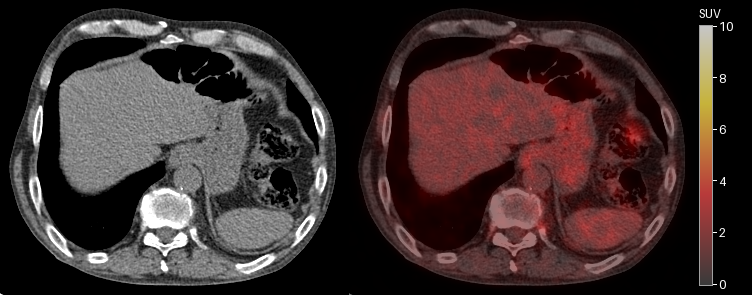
18F-FDG PET/CT, axial view; CT on the left, PET fused with CT on the right.
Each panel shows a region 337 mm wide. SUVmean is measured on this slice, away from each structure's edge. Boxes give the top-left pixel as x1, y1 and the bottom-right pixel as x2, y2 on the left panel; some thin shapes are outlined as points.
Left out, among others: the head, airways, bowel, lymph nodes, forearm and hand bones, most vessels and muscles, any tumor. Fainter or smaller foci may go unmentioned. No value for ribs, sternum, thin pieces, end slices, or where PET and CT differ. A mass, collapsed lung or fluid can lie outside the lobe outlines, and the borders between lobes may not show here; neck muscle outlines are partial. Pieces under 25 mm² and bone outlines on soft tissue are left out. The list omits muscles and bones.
Lower chest and upper abdomen.
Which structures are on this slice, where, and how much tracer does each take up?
| Structure | Location | Uptake |
|---|---|---|
| liver | x1=58 y1=61 x2=205 y2=194 | SUVmean 1.9 |
| left lower lobe | outline 290,101 303,104 307,109 309,107 312,122 316,127 316,140 310,136 303,118 290,106 | - |
| right lower lobe | outline 56,83 55,168 69,192 83,200 98,200 129,178 162,164 162,176 140,193 126,233 105,248 84,248 72,242 56,225 44,199 38,174 39,146 43,134 44,103 49,89 | SUVmean 0.7, well below the liver |
| right middle lobe | outline 96,38 132,38 140,45 73,68 49,88 59,56 79,41 | SUVmean 0.2, well below the liver |
| left upper lobe | x1=287 y1=81 x2=309 y2=109 | - |
| spleen | x1=216 y1=207 x2=292 y2=248 | SUVmean 2.0, similar to the liver |
| stomach | x1=190 y1=77 x2=249 y2=192 | SUVmean 2.1, similar to the liver |
| aorta | x1=173 y1=164 x2=202 y2=191 | SUVmean 1.7, similar to the liver |
| inferior vena cava | x1=129 y1=149 x2=154 y2=169 | SUVmean 1.7, similar to the liver |